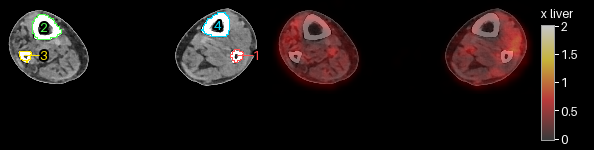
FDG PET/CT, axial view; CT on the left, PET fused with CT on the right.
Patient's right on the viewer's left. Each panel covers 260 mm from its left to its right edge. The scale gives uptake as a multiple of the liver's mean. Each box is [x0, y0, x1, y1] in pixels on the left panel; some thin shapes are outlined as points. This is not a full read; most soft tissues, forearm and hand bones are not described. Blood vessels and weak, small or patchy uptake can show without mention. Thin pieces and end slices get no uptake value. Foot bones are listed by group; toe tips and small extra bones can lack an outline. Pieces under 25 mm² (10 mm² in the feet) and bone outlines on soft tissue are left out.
The slice passes through the lower legs.
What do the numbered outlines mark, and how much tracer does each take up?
1: left fibula
2: right tibia, mean uptake 0.2 times the liver's
3: right fibula
4: left tibia, mean uptake 0.2 times the liver's